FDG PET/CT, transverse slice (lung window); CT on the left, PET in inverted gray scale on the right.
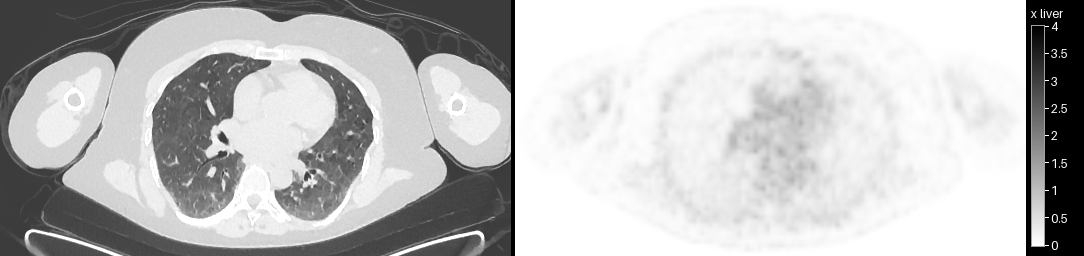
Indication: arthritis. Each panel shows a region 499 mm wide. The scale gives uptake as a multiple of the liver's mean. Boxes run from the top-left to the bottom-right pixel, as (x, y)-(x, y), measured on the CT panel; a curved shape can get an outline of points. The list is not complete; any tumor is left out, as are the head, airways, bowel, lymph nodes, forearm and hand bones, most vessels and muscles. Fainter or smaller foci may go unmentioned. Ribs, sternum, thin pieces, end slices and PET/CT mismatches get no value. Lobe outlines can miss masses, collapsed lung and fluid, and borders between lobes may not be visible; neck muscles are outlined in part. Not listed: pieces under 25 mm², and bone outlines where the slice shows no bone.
Thoracic level.
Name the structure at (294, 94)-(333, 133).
Heart muscle, about 0.6 x liver.
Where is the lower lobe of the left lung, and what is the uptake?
At (275, 155)-(353, 220); about 0.3 x liver.
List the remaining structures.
Right ventricle: (279, 71)-(318, 103); about 0.8 x liver
Right ribs: (159, 77)-(172, 92) and (146, 104)-(153, 116) and (145, 128)-(150, 146) and (150, 159)-(159, 187) and outline (235, 191) (240, 196) (239, 201) (218, 223) (200, 226) (180, 220) (177, 215) (179, 213) (193, 219) (214, 216) (228, 206)
Upper lobe of the right lung: outline (223, 52) (245, 57) (231, 66) (210, 94) (198, 95) (183, 103) (168, 122) (168, 138) (154, 145) (152, 109) (169, 81) (203, 56); about 0.2 x liver
Left ribs: (354, 80)-(366, 96) and (371, 107)-(378, 119) and (373, 128)-(378, 143) and (360, 154)-(369, 180) and (268, 193)-(292, 221) and (313, 194)-(349, 226)
Right humerus: (63, 87)-(84, 109); about 0.1 x liver
Right paraspinal muscles: (222, 214)-(249, 232); about 0.3 x liver
Left humerus: (449, 93)-(466, 115); about 0.2 x liver
Right atrium: (234, 77)-(261, 118); about 0.8 x liver
Lower lobe of the right lung: (154, 139)-(243, 218); about 0.3 x liver
Aorta: (261, 93)-(285, 118) and (271, 165)-(293, 188); about 0.9 x liver
Left paraspinal muscles: (257, 214)-(286, 232); about 0.4 x liver
Left atrium: (239, 120)-(299, 159); about 0.8 x liver
Sternum: (254, 47)-(284, 59)
Middle lobe of the right lung: outline (246, 56) (270, 63) (244, 74) (237, 81) (231, 93) (231, 115) (214, 129) (211, 145) (195, 145) (169, 138) (168, 127) (174, 113) (191, 99) (210, 95) (232, 66); about 0.2 x liver
Upper lobe of the left lung: (300, 58)-(373, 180); about 0.2 x liver
Vertebrae (parts of two levels): outline (252, 165) (267, 175) (270, 190) (267, 201) (283, 216) (283, 221) (258, 209) (261, 196) (256, 192) (245, 198) (248, 209) (241, 209) (225, 220) (225, 215) (240, 203) (241, 178) and (248, 213)-(257, 224); about 0.7 x liver
Left ventricle: (291, 110)-(296, 119)